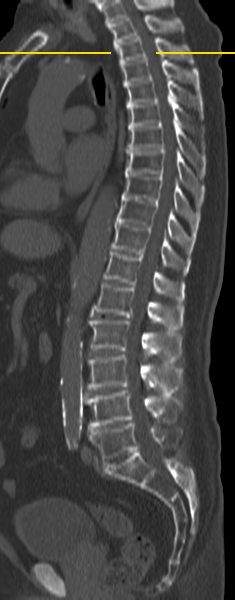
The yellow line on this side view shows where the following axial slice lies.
The line runs through the body of T3.
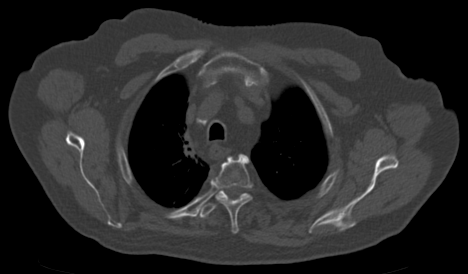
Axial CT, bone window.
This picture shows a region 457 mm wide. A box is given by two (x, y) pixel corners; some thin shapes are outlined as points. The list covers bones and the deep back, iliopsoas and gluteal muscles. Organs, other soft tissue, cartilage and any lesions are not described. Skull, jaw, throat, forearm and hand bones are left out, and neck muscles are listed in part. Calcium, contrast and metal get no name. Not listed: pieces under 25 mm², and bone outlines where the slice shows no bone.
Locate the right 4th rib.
Outline (212, 181) (215, 191) (200, 206) (197, 214) (177, 218) (167, 216) (206, 193).
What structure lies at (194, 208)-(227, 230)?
Right deep back muscles.
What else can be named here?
Left 2nd rib: (302, 82)-(332, 136)
Part of T4: (201, 203)-(215, 216) and (216, 191)-(226, 198)
Right 2nd rib: (154, 66)-(174, 82)
T3 vertebra: (216, 155)-(250, 187) and outline (247, 194) (252, 199) (238, 208) (238, 230) (233, 233) (230, 212) (218, 199) (227, 197) (235, 200)
Sternum: (202, 52)-(261, 85)
Right scapula: outline (69, 131) (83, 138) (83, 172) (97, 190) (111, 220) (120, 226) (107, 223) (106, 211) (81, 173) (78, 151) (66, 142)
Left 3rd rib: (316, 171)-(337, 198)
Left deep back muscles: (241, 205)-(270, 228)
Left scapula: outline (391, 152) (398, 160) (397, 166) (381, 172) (373, 188) (353, 207) (353, 225) (340, 229) (323, 224) (309, 230) (326, 212) (361, 194) (370, 182) (376, 160)
Right 3rd rib: (117, 148)-(132, 185)